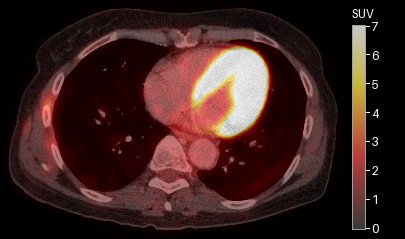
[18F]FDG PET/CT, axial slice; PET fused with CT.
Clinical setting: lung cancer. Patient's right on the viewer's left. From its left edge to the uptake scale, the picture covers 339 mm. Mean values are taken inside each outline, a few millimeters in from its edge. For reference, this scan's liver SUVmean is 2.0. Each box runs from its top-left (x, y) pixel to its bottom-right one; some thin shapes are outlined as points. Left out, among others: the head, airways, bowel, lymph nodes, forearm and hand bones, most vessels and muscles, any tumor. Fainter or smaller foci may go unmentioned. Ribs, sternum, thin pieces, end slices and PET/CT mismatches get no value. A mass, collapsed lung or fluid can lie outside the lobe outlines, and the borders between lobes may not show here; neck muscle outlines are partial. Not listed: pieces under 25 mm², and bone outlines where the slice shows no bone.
Chest.
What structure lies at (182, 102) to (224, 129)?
Left atrium, SUVmean 2.5, above the liver.
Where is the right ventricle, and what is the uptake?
At (168, 47) to (236, 90); SUVmean 2.4, above the liver.
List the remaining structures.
Right deep back muscles: (123, 188) to (162, 210); SUVmean 0.8
Left ribs: (254, 33) to (278, 47) and (300, 73) to (312, 96) and (303, 117) to (312, 138) and (283, 156) to (299, 183) and (222, 201) to (253, 209)
Vertebrae (parts of two levels): (151, 136) to (189, 172) and (148, 179) to (189, 192) and (165, 202) to (170, 209); SUVmean 1.5
Right lower lobe: (54, 77) to (167, 190); SUVmean 0.6, well below the liver
Aorta: (190, 139) to (216, 169); SUVmean 1.9, similar to the liver
Right ribs: (79, 33) to (116, 58) and (53, 74) to (62, 93) and (43, 107) to (50, 126) and (53, 145) to (62, 169) and (82, 190) to (112, 201)
Right atrium: (142, 65) to (193, 119); SUVmean 1.6, below the liver
Right middle lobe: (68, 39) to (167, 103); SUVmean 0.5, well below the liver
Left ventricle: (200, 59) to (259, 123); above SUV 7, the top of the scale
Left deep back muscles: (174, 191) to (215, 210); SUVmean 0.7
Myocardium: outline (240, 50) (255, 51) (264, 59) (269, 68) (269, 92) (266, 103) (249, 124) (228, 129) (225, 124) (241, 117) (259, 95) (260, 71) (256, 62) (240, 58) (216, 86) (203, 90) (199, 96) (196, 90) (223, 60); above SUV 7, the top of the scale
Left upper lobe: outline (236, 40) (269, 45) (286, 57) (306, 93) (304, 115) (282, 112) (263, 116) (273, 89) (269, 63) (254, 46); SUVmean 0.5, well below the liver
Left lower lobe: (199, 113) to (304, 200); SUVmean 0.8, below the liver
Sternum: (176, 33) to (195, 46)